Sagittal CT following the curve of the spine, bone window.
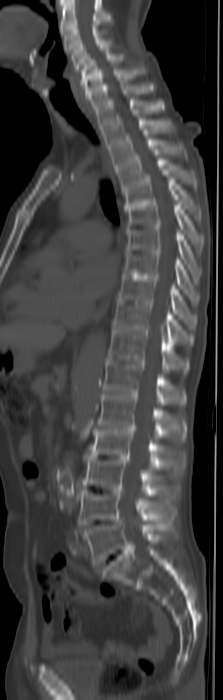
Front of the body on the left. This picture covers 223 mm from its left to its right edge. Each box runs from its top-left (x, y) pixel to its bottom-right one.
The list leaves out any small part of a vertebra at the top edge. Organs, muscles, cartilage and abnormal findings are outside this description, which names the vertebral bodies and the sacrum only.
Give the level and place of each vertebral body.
Vertebral levels from the top down:
C2: (60, 0) to (76, 34) (only partly shown)
C3: (63, 33) to (80, 49)
C4: (73, 48) to (87, 65)
C5: (83, 63) to (98, 74)
C6: (85, 75) to (103, 91)
C7: (92, 90) to (109, 106)
T1: (97, 108) to (119, 124)
T2: (103, 125) to (126, 144)
T3: (110, 145) to (134, 165)
T4: (119, 164) to (147, 186)
T5: (126, 185) to (154, 204)
T6: (129, 210) to (160, 226)
T7: (128, 230) to (160, 249)
T8: (126, 255) to (157, 279)
T9: (120, 279) to (155, 301)
T10: (115, 304) to (150, 329)
T11: (110, 335) to (145, 359)
T12: (103, 365) to (141, 391)
L1: (100, 400) to (135, 426)
L2: (93, 430) to (132, 459)
L3: (86, 460) to (125, 489)
L4: (79, 493) to (119, 524)
L5: (86, 525) to (126, 559)
Sacrum and coccyx: (102, 545) to (201, 684)